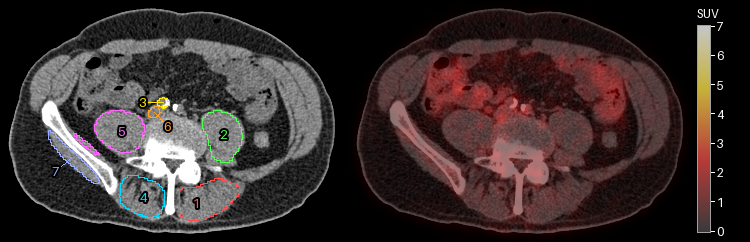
PET/CT with FDG, transverse slice; left: CT; right: fused PET/CT.
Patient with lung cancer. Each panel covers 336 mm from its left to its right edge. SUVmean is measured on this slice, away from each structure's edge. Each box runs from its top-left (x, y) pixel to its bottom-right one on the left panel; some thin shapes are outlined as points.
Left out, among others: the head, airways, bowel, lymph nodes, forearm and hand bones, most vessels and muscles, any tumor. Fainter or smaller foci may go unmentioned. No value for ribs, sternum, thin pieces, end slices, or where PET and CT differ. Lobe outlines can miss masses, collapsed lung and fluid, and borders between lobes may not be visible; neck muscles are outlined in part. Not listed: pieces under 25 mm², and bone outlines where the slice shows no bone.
Level of the iliac crests.
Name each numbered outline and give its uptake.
1: left paraspinal muscles, mean SUV 0.7
2: left psoas muscle, mean SUV 0.6
3: right common iliac artery
4: right paraspinal muscles, mean SUV 0.7
5: right psoas and iliacus, mean SUV 0.7
6: right common iliac vein
7: right gluteus medius, mean SUV 0.5
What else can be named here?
Left common iliac artery: (173, 104) to (184, 114)
Left common iliac vein: (163, 110) to (170, 114)
Right iliac bone: outline (46, 100) (51, 100) (56, 106) (71, 138) (111, 169) (116, 180) (113, 194) (106, 191) (94, 169) (45, 124) (42, 108); mean SUV 1.0
Vertebrae (parts of two levels): outline (149, 139) (171, 142) (193, 151) (194, 161) (199, 165) (197, 182) (187, 170) (178, 171) (174, 177) (171, 213) (166, 213) (168, 174) (164, 169) (148, 171) (126, 162) (132, 157) (142, 157) and (209, 166) to (220, 171) and (155, 169) to (163, 176) and (180, 171) to (194, 182); mean SUV 1.1